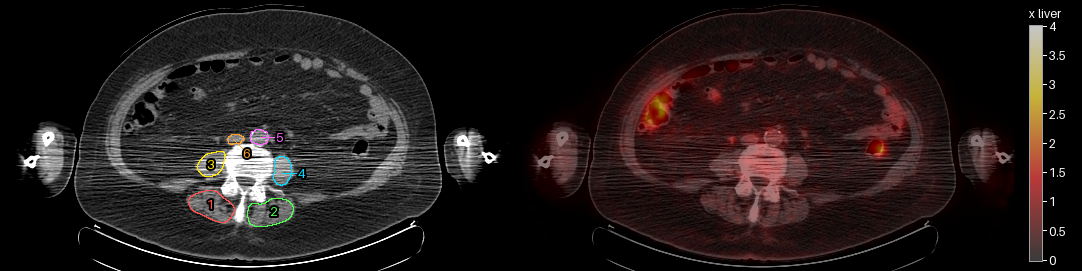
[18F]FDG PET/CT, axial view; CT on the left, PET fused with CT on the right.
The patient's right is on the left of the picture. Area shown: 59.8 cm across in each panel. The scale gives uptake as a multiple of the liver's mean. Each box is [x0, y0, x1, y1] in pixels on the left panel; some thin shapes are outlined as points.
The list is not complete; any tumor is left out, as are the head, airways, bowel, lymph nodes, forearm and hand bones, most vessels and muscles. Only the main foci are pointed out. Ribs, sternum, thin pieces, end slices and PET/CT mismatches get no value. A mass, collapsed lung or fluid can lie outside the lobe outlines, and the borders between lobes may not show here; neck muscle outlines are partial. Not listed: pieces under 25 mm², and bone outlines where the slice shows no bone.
Abdomen.
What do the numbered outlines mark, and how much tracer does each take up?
1: right deep back muscles, mean uptake 0.4 times the liver's
2: left deep back muscles, mean uptake 0.4 times the liver's
3: right psoas, mean uptake 0.4 times the liver's
4: left psoas, mean uptake 0.4 times the liver's
5: aorta, mean uptake 0.8 times the liver's
6: inferior vena cava
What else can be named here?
Vertebrae (parts of two levels): [221, 144, 281, 200] and [226, 186, 237, 195] and [249, 191, 259, 200] and [235, 191, 246, 221]
There is increased uptake outside the named organs at [138, 96, 151, 117], [364, 146, 368, 152] and [132, 114, 136, 120] (highest among them: peak uptake 2.7 times the liver's mean).